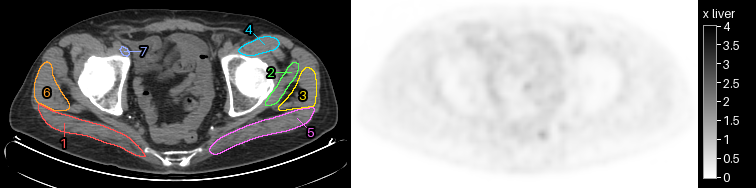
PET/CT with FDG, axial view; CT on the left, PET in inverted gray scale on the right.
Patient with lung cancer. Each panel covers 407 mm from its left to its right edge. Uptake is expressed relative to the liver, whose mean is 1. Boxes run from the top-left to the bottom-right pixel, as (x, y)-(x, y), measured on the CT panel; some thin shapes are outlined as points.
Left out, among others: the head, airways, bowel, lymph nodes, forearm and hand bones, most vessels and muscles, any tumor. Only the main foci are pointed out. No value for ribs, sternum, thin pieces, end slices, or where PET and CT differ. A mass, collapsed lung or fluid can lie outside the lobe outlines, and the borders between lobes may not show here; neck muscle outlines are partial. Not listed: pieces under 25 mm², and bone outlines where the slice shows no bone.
Pelvic level.
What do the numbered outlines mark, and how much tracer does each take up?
1: right gluteus maximus, about 0.3 x liver
2: left gluteus minimus, about 0.3 x liver
3: left gluteus medius, about 0.3 x liver
4: left iliopsoas muscle, about 0.4 x liver
5: left gluteus maximus, about 0.3 x liver
6: right gluteus medius, about 0.3 x liver
7: right external iliac or femoral vein
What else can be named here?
Left external iliac or femoral artery: (224, 41)-(232, 49)
Right external iliac or femoral artery: (113, 41)-(120, 48)
Left external iliac or femoral vein: (218, 47)-(228, 57)
Right gluteus minimus: outline (60, 59) (64, 62) (69, 76) (92, 106) (76, 100) (57, 75) (56, 65); about 0.4 x liver
Right iliopsoas muscle: (71, 34)-(115, 56); about 0.4 x liver
Left iliac bone and acetabulum: (222, 55)-(273, 116); about 0.1 x liver
Right iliac bone and acetabulum: (78, 55)-(129, 115); about 0.2 x liver
Sacrum: (145, 148)-(201, 165)
Left femur: (237, 67)-(261, 89)
Right femur: (98, 71)-(103, 75)